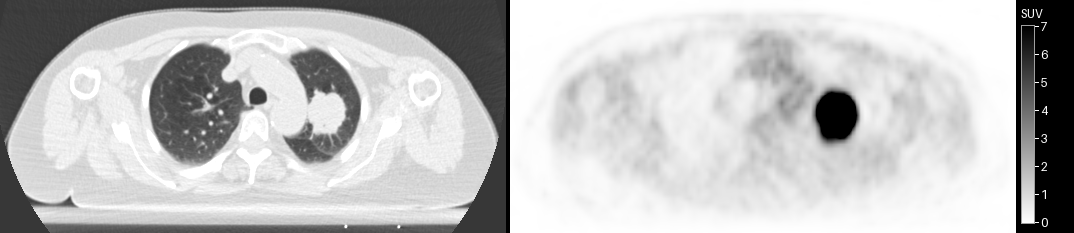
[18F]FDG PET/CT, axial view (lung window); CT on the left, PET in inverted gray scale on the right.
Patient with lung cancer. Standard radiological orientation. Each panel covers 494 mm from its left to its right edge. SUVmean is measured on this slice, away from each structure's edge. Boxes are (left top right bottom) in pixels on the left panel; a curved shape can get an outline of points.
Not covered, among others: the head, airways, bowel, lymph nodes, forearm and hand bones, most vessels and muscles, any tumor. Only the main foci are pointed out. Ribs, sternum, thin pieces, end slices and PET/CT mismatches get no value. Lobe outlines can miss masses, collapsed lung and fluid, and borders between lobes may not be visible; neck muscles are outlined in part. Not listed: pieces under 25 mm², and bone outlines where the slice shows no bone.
The slice passes through the chest.
[{"structure": "lower lobe of the left lung", "location": "(284 136 332 163)"}, {"structure": "upper lobe of the left lung", "location": "outline 312,48 323,51 339,63 348,73 359,98 354,131 334,152 327,153 315,146 333,146 342,138 350,120 348,103 332,83 330,86 315,86 307,95 290,62 293,54 and (295 130 308 139)", "uptake": "mean SUV 0.8"}, {"structure": "upper lobe of the right lung", "location": "(149 43 251 164)", "uptake": "mean SUV 0.5"}, {"structure": "aorta", "location": "(252 57 306 133)", "uptake": "mean SUV 2.2"}, {"structure": "left paraspinal muscles", "location": "(258 157 286 181)", "uptake": "mean SUV 1.2"}, {"structure": "right paraspinal muscles", "location": "(223 159 248 181)", "uptake": "mean SUV 1.2"}, {"structure": "left humerus", "location": "(408 71 440 105)", "uptake": "mean SUV 0.8"}, {"structure": "right humerus", "location": "(70 67 100 98)", "uptake": "mean SUV 1.0"}, {"structure": "left scapula", "location": "outline 401,105 405,110 401,111 398,128 378,144 372,157 350,176 329,185 331,180 343,178 370,156 383,123 399,112", "uptake": "mean SUV 0.8"}, {"structure": "right scapula", "location": "outline 121,122 129,132 133,146 144,165 152,172 156,172 160,179 172,182 173,187 147,173 131,147 117,137 113,124"}, {"structure": "sternum", "location": "(229 29 286 50)"}, {"structure": "vertebra", "location": "(239 111 268 139) and outline 238,150 246,151 250,156 255,156 266,150 269,151 269,155 261,159 255,167 252,183 249,183 249,162 238,155", "uptake": "mean SUV 1.9"}, {"structure": "right ribs", "location": "(170 42 186 55) and (142 87 149 107) and (147 131 158 152) and outline 229,151 218,169 194,176 183,175 183,171 203,167 215,157"}, {"structure": "left ribs", "location": "(330 50 349 69) and (361 99 366 121) and (341 140 357 161) and (287 159 303 170)"}]
A focus of increased uptake lies in the left lung field, in or next to the upper lobe of the left lung, at (305 90 347 142); peak above the display maximum of SUV 7.